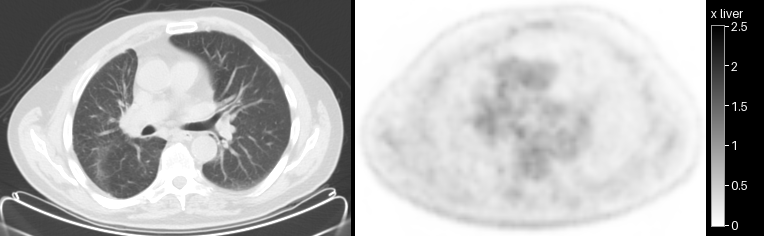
FDG PET/CT, axial slice (lung window); left: CT; right: PET, darker meaning more uptake.
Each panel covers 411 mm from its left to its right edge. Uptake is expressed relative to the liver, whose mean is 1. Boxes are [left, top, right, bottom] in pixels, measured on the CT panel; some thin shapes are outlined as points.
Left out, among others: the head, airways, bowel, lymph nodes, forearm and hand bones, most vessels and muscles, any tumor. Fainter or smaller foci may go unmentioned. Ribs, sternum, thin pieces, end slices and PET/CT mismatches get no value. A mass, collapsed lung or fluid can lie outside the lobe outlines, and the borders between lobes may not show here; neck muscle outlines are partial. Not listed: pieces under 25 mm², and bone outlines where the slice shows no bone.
Chest.
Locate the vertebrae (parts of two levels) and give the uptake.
At [149, 145, 209, 202] and [177, 195, 184, 206]; mean uptake 0.8 times the liver's.
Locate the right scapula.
Outline 32,130 44,143 49,158 55,164 61,166 64,172 76,183 65,178 46,156 35,147 31,136.
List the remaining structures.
Left scapula: outline 316,129 318,130 318,134 313,146 294,166 285,170 301,156 308,139
Right upper lobe: [72, 48, 138, 179]; mean uptake 0.3 times the liver's
Pulmonary artery: [172, 62, 197, 94] and [133, 100, 170, 125] and [223, 125, 231, 136]; mean uptake 0.7 times the liver's
Left ribs: [255, 48, 279, 73] and [285, 87, 295, 107] and [291, 121, 298, 143] and outline 283,158 286,159 285,164 276,178 262,192 250,196 259,191 261,185 and [195, 171, 199, 178]
Left lower lobe: [203, 110, 290, 191]; mean uptake 0.2 times the liver's
Right deep back muscles: [148, 196, 178, 211]; mean uptake 0.4 times the liver's
Aorta: [139, 60, 170, 91] and [191, 135, 216, 161]; mean uptake 0.7 times the liver's
Left deep back muscles: [187, 196, 218, 211]; mean uptake 0.3 times the liver's
Right ribs: outline 91,68 94,68 92,73 77,99 73,100 73,95 79,81 85,72 and [64, 118, 71, 149] and [70, 163, 85, 185] and outline 160,172 163,176 162,182 139,202 122,207 107,207 97,200 97,196 112,201 133,198 144,193 156,181
Right lower lobe: [90, 137, 166, 198]; mean uptake 0.3 times the liver's
Sternum: [166, 22, 196, 33]
Left upper lobe: [169, 30, 289, 125]; mean uptake 0.2 times the liver's